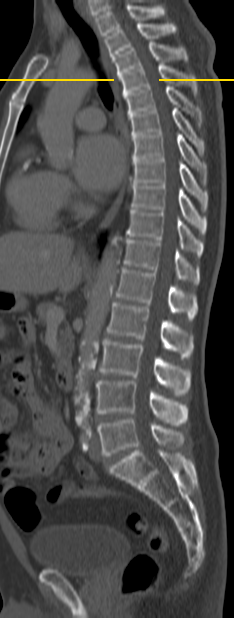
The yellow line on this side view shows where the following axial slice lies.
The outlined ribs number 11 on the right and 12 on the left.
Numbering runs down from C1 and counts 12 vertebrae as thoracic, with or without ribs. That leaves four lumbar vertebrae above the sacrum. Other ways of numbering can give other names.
Level: T4.
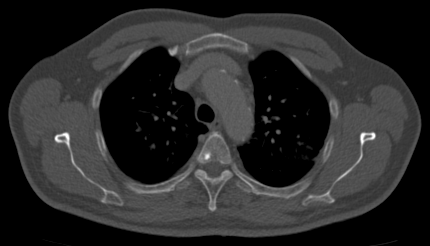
Axial CT, bone window.
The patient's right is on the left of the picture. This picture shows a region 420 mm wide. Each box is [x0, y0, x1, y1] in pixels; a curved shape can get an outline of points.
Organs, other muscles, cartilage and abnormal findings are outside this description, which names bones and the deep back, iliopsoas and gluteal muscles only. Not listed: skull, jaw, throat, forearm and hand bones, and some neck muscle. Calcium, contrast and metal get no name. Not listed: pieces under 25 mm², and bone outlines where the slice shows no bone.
Anatomy:
- T4: [199, 132, 230, 163] and outline 196,172 204,172 210,178 216,178 222,173 232,173 232,177 222,184 216,195 215,209 208,208 210,195 203,182 194,175
- Part of T5: [237, 182, 250, 191] and [177, 181, 189, 188]
- Left rib 2: [291, 58, 310, 77]
- Left rib 3: [330, 99, 338, 118]
- Left rib 4: [323, 139, 332, 161]
- Left rib 5: outline 233,163 241,173 268,187 281,189 303,181 309,184 289,197 260,194 236,175 232,169
- Right rib 2: [119, 50, 141, 72]
- Right rib 3: [93, 88, 101, 107]
- Right rib 4: [96, 132, 107, 160]
- Right rib 5: outline 193,161 192,170 169,191 139,192 128,186 129,182 155,185 169,181 185,172
- Sternum: [185, 33, 247, 54]
- Left scapula: outline 362,132 374,132 375,137 363,145 359,162 332,187 330,194 333,201 314,200 304,203 303,200 309,194 319,195 327,191 357,160
- Right scapula: outline 63,132 69,134 73,159 83,173 95,183 117,193 122,203 101,200 102,190 73,165 67,146 55,141 54,137
- Left paraspinal muscles: [220, 185, 252, 209]
- Right paraspinal muscles: [174, 184, 205, 208]